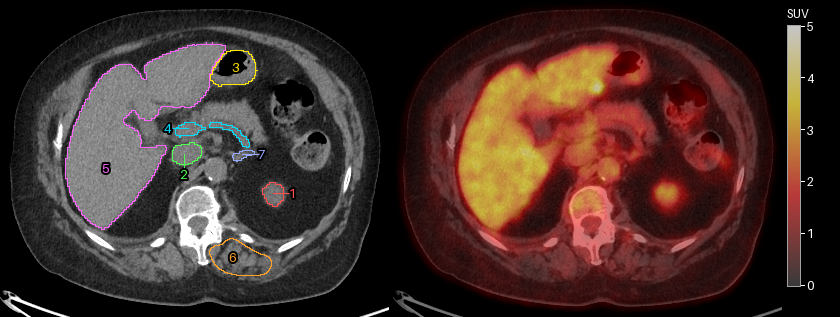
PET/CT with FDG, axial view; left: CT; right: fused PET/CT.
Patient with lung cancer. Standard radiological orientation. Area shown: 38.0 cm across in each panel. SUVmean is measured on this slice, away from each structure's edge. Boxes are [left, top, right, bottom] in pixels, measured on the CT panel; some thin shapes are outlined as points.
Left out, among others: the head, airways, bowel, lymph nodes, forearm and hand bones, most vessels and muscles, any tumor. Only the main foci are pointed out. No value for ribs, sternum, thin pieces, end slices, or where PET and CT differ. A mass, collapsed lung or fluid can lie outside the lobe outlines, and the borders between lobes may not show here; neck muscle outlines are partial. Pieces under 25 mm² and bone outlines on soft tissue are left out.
Abdomen.
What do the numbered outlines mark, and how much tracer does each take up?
1: left kidney
2: IVC, mean SUV 2.3
3: stomach with its contents, mean SUV 1.5; within 1 cm of its outline or inside it: SUV up to 4.6 here
4: portal or splenic vein
5: liver, mean SUV 3.1
6: left paraspinal muscles, mean SUV 0.8
7: left adrenal
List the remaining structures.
Right adrenal: [170, 159, 177, 167]
Pancreas: [195, 101, 266, 143]; mean SUV 1.7
Aorta: [204, 158, 226, 181]; mean SUV 2.5
Right paraspinal muscles: [127, 245, 194, 277]; mean SUV 0.8
Vertebrae (parts of two levels): [176, 186, 233, 245] and [186, 232, 214, 264]; mean SUV 2.3
Right ribs: [54, 140, 60, 154] and [86, 231, 112, 249] and [152, 238, 164, 246]
Left ribs: [343, 168, 350, 191] and [240, 234, 252, 241] and [278, 239, 301, 251]